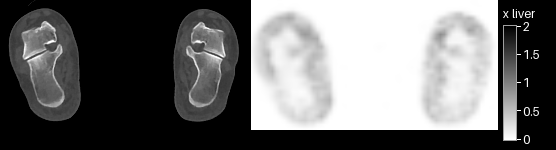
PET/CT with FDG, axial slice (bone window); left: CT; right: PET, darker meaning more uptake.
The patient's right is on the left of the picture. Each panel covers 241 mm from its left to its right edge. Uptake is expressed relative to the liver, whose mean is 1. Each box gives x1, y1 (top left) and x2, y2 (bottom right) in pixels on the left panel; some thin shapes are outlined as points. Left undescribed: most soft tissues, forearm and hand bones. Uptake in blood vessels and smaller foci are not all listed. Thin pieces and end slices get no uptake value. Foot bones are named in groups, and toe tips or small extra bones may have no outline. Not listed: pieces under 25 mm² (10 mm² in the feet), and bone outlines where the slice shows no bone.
Ankle or foot level.
Outlined structures:
- Left tarsal bones: x1=186 y1=21 x2=226 y2=106; mean uptake 0.1 times the liver's
- Right tarsal bones: x1=21 y1=21 x2=63 y2=106; mean uptake 0.2 times the liver's